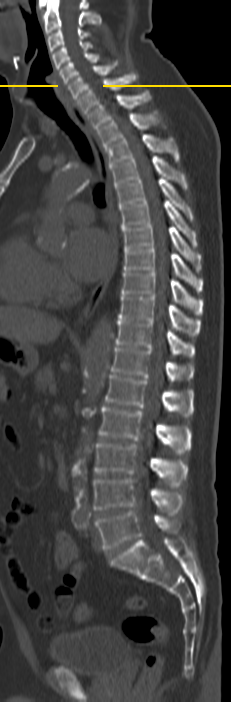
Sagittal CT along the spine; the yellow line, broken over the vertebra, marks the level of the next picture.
The line crosses the C6 vertebral body.
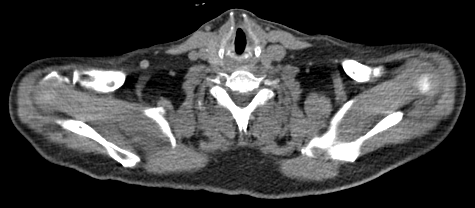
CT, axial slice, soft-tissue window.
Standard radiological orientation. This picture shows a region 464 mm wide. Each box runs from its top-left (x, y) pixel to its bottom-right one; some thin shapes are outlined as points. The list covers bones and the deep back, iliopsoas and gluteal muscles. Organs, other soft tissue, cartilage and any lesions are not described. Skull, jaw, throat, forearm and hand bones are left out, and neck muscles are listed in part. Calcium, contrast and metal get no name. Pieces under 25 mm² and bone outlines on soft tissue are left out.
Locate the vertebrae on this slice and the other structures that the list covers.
[{"structure": "C6 vertebra", "location": "(220, 72) to (262, 91) and (265, 79) to (276, 85) and (210, 76) to (219, 83)"}, {"structure": "part of C7", "location": "outline (216, 86) (224, 90) (239, 109) (249, 106) (263, 89) (269, 89) (273, 95) (256, 104) (247, 115) (245, 131) (240, 131) (233, 112) (211, 94) (211, 89)"}, {"structure": "left clavicle", "location": "(343, 60) to (382, 81)"}, {"structure": "right clavicle", "location": "(73, 71) to (124, 91)"}, {"structure": "left humerus", "location": "(413, 71) to (434, 98)"}, {"structure": "left scapula", "location": "outline (347, 102) (351, 105) (337, 123) (340, 129) (335, 137) (340, 141) (357, 139) (390, 114) (403, 112) (404, 115) (366, 139) (353, 159) (332, 157) (317, 146) (311, 148) (312, 155) (304, 154) (303, 147) (329, 130) (332, 119)"}, {"structure": "right scapula", "location": "outline (53, 72) (68, 82) (62, 92) (58, 115) (86, 124) (107, 141) (136, 155) (138, 161) (124, 165) (96, 140) (43, 116) (40, 87) (43, 79) and (144, 111) to (175, 147)"}, {"structure": "left deep back muscles (part)", "location": "(251, 107) to (278, 145)"}, {"structure": "right deep back muscles (part)", "location": "(202, 109) to (233, 143)"}]